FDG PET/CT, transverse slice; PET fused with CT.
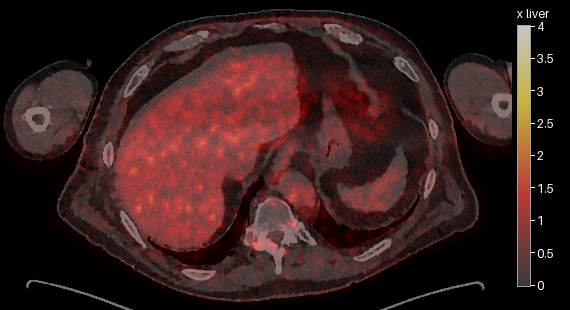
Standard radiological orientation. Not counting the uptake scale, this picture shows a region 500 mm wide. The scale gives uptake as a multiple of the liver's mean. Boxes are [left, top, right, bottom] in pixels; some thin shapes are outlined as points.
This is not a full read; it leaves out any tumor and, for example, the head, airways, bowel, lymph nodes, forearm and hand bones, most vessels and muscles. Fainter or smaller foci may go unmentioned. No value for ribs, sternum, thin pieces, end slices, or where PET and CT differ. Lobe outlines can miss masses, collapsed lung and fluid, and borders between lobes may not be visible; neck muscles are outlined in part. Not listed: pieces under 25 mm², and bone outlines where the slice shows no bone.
Lower chest and upper abdomen.
The liver is at [113, 41, 298, 249], mean uptake on this slice 1.0 times the whole liver's mean. Left lower lobe, outline 319,209 323,209 333,224 353,232 384,229 412,212 372,240 355,246 339,246 330,243 313,226, mean uptake 0.3 times the liver's. Right lower lobe at outline 258,182 260,186 249,201 240,235 225,258 212,264 184,263 156,247 172,253 194,253 217,244 236,223 245,196. Spleen [335, 146, 409, 214]: mean uptake 0.6 times the liver's. The stomach is at [307, 78, 355, 169] and [305, 46, 320, 63], mean uptake 0.6 times the liver's. Aorta, [278, 170, 314, 204], mean uptake 0.8 times the liver's. The inferior vena cava is at [221, 150, 257, 178], mean uptake 0.8 times the liver's. The left deep back muscles are at [283, 248, 348, 276], mean uptake 0.3 times the liver's. The right deep back muscles are at [217, 254, 273, 287], mean uptake 0.2 times the liver's. Left humerus, [493, 92, 511, 117], mean uptake 0.2 times the liver's. Right humerus, [24, 106, 49, 131], mean uptake 0.2 times the liver's. Sternum at [265, 23, 276, 27]. Vertebrae (parts of two levels), [252, 197, 296, 246] and [255, 247, 283, 273], mean uptake 0.3 times the liver's. Right ribs: [124, 71, 143, 96] and [103, 142, 113, 166] and [120, 211, 145, 247] and [242, 227, 254, 246] and [183, 270, 214, 280]. The left ribs are at [395, 57, 417, 81] and [429, 120, 437, 138] and [425, 170, 434, 198] and [298, 222, 318, 246] and [354, 239, 390, 261].